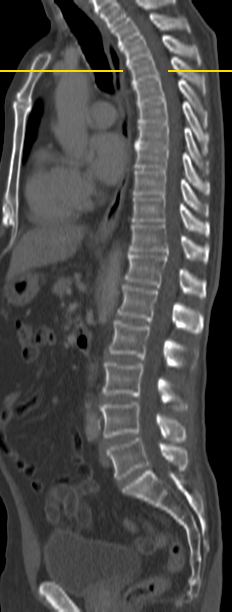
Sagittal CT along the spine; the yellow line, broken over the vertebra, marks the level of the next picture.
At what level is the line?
The line runs through the body of T4.
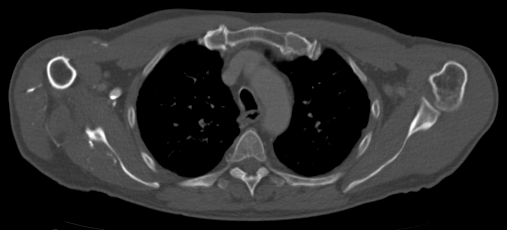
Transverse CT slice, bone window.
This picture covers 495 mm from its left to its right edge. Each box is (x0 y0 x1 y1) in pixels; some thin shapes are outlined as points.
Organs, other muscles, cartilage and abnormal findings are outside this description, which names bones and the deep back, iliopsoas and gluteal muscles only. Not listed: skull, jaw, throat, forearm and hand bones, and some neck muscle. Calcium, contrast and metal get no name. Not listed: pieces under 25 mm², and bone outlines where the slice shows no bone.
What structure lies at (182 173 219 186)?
Right 5th rib.
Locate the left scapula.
Outline 421,97 439,110 436,121 427,129 413,133 397,156 374,175 345,191 353,180 374,171 399,150.
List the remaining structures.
Left deep back muscles: (257 181 290 201)
Left 5th rib: (277 172 340 185)
Left humerus: (427 60 467 111)
Right deep back muscles: (211 181 247 203)
Right 2nd rib: (143 48 166 75)
T4 vertebra: (231 130 266 161) and outline 231,170 247,176 255,176 260,171 265,170 267,170 267,173 256,182 251,193 248,185 241,178 231,175
Left 2nd rib: (350 59 366 81)
Sternum: (224 27 285 50)
Right 3rd rib: (128 108 133 127)
Part of T5: (273 178 283 184) and (233 167 246 173) and (219 179 226 186) and (257 167 266 172)
Left 4th rib: (357 133 370 157)
Right humerus: (46 55 77 90)
Left 3rd rib: (371 101 378 118)
Right 4th rib: (142 153 156 170)
Right scapula: outline 86,125 99,125 124,166 138,178 157,182 158,186 147,185 129,176 118,162 113,161 103,143 96,142 91,146 87,140